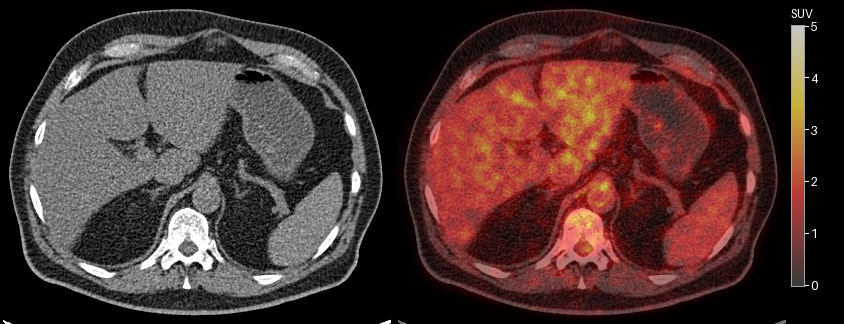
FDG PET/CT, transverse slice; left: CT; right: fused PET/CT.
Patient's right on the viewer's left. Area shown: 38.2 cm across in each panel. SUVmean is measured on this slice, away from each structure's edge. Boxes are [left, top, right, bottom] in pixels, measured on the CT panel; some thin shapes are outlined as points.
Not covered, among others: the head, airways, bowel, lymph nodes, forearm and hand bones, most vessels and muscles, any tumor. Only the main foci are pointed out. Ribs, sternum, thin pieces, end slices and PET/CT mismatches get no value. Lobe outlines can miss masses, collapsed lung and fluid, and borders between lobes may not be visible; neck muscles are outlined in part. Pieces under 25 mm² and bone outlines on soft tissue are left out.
The slice passes through the abdomen.
[{"structure": "left adrenal gland", "location": "[233, 180, 247, 197]"}, {"structure": "right adrenal gland", "location": "[146, 186, 169, 200]"}, {"structure": "liver", "location": "[36, 60, 241, 244]", "uptake": "SUVmean about 2.0"}, {"structure": "spleen", "location": "[268, 172, 342, 265]", "uptake": "SUVmean about 1.6"}, {"structure": "stomach", "location": "[228, 67, 313, 177]", "uptake": "SUVmean about 0.8"}, {"structure": "aorta", "location": "[193, 180, 219, 213]", "uptake": "SUVmean about 2.2"}, {"structure": "inferior vena cava", "location": "[154, 166, 182, 183]", "uptake": "SUVmean about 1.8"}, {"structure": "portal and splenic vein", "location": "outline 263,181 275,184 276,188 281,191 289,213 280,213 273,195 265,187 and [136, 146, 155, 160]"}, {"structure": "left deep back muscles", "location": "[191, 266, 252, 293]", "uptake": "SUVmean about 0.8"}, {"structure": "right deep back muscles", "location": "[119, 266, 182, 290]", "uptake": "SUVmean about 1.0"}, {"structure": "vertebrae (parts of two levels)", "location": "[162, 208, 212, 268] and [183, 280, 189, 288]", "uptake": "SUVmean about 2.2"}, {"structure": "right ribs", "location": "[66, 71, 79, 85] and [36, 121, 45, 142] and [29, 184, 42, 217] and [139, 240, 167, 268] and [79, 263, 113, 276]"}, {"structure": "left ribs", "location": "[345, 114, 355, 133] and [353, 172, 359, 191] and [316, 226, 338, 256] and [209, 241, 222, 260] and [254, 275, 281, 284]"}]